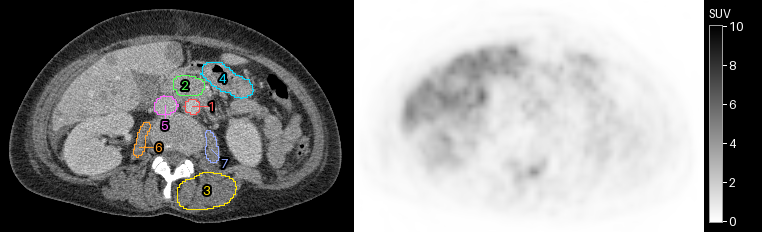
[18F]FDG PET/CT, axial view; left: CT; right: PET, darker meaning more uptake.
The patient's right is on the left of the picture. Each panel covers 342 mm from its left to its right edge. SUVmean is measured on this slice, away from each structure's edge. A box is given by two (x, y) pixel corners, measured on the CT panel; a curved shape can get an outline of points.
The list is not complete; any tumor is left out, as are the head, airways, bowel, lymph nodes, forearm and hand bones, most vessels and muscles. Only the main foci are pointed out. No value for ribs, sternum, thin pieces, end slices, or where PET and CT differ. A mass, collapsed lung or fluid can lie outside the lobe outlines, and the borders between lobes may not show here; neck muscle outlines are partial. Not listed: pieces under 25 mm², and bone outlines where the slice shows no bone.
Abdomen.
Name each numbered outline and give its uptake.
1: aorta
2: pancreas, SUVmean 1.3, well below the liver
3: left deep back muscles, SUVmean 0.7
4: stomach, SUVmean 1.8, below the liver
5: inferior vena cava, SUVmean 1.4, below the liver
6: right psoas
7: left psoas, SUVmean 0.7
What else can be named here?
Gallbladder: (136, 73)-(156, 98); SUVmean 1.4, below the liver
Left kidney: (226, 121)-(261, 165); SUVmean 1.5, below the liver
Right kidney: (63, 112)-(133, 174); SUVmean 2.2, below the liver
Liver: (53, 42)-(181, 129) and (222, 53)-(244, 63); SUVmean 3.3
Right deep back muscles: (106, 170)-(161, 206); SUVmean 0.7
Vertebrae (parts of two levels): (152, 158)-(160, 166) and (186, 160)-(193, 171) and outline (160, 163) (166, 164) (168, 173) (171, 175) (177, 167) (185, 164) (190, 174) (171, 181) (168, 197) (164, 196) (166, 180) (155, 171)
Further areas of uptake in the abdomen or pelvis: (125, 92)-(129, 100) and (86, 96)-(93, 102); highest among them: peak SUV 5.8 in this picture.